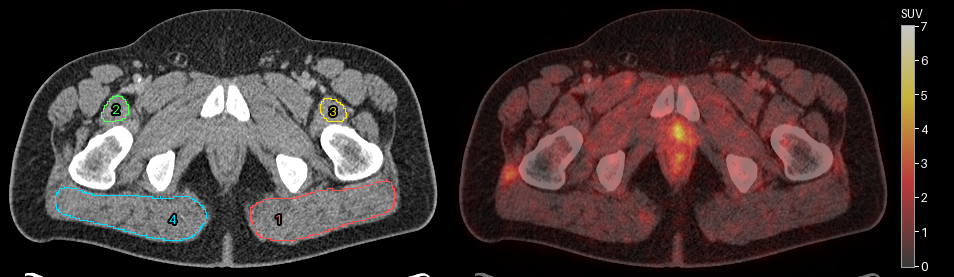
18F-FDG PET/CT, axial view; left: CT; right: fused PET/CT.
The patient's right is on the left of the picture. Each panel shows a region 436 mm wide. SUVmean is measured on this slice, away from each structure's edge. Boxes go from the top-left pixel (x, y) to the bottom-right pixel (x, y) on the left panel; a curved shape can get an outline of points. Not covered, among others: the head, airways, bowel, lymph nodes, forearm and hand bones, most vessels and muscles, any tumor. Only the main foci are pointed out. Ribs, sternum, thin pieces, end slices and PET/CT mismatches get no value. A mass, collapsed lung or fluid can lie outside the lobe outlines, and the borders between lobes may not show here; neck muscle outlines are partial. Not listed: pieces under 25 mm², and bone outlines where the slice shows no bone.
Pelvic level.
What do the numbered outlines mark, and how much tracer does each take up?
1: left gluteus maximus, SUVmean about 0.6
2: right iliopsoas, SUVmean about 1.0
3: left iliopsoas, SUVmean about 0.8
4: right gluteus maximus, SUVmean about 0.8
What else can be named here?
Left ischium: (276, 155) to (307, 191); SUVmean about 1.3
Left pubic body: (227, 84) to (249, 122); SUVmean about 1.5
Right ischium: (147, 152) to (173, 191); SUVmean about 1.2
Right pubic body: (201, 84) to (223, 116); SUVmean about 1.2
Left femur: (320, 124) to (382, 180); SUVmean about 0.8
Right femur: (69, 126) to (132, 188); SUVmean about 0.7
There is increased uptake outside the named organs at (224, 124) to (233, 139) (peak SUV 5.4 in this picture).